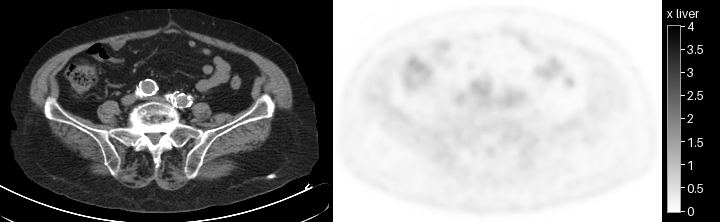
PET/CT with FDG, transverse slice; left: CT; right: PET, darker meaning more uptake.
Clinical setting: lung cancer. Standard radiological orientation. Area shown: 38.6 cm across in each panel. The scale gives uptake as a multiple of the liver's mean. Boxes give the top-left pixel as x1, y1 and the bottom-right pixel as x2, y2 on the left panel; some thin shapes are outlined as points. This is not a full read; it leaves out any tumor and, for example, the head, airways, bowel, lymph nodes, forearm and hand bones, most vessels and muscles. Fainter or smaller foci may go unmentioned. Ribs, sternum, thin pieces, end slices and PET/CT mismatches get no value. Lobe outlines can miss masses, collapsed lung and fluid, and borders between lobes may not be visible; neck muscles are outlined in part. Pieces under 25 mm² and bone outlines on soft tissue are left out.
Pelvis.
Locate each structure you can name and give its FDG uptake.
Left iliac artery, x1=166 y1=92 x2=192 y2=108, mean uptake 0.8 times the liver's. Right common iliac artery, x1=136 y1=79 x2=157 y2=95, mean uptake 0.9 times the liver's. Left iliac vein at x1=153 y1=97 x2=170 y2=103. Right common iliac vein: x1=121 y1=94 x2=136 y2=105. Left deep back muscles, x1=160 y1=155 x2=183 y2=187, mean uptake 0.3 times the liver's. Right deep back muscles x1=120 y1=153 x2=151 y2=185: mean uptake 0.3 times the liver's. Left gluteus maximus x1=203 y1=160 x2=233 y2=176: mean uptake 0.3 times the liver's. Right gluteus maximus: x1=91 y1=165 x2=102 y2=173. Left gluteus medius, x1=208 y1=120 x2=268 y2=159, mean uptake 0.3 times the liver's. Right gluteus medius, x1=49 y1=122 x2=101 y2=160, mean uptake 0.4 times the liver's. Left iliopsoas, x1=192 y1=103 x2=244 y2=127, mean uptake 0.3 times the liver's. Right iliopsoas, x1=77 y1=102 x2=118 y2=128, mean uptake 0.4 times the liver's. Left ilium outline 264,95 269,97 273,105 271,115 241,124 216,137 206,149 196,174 188,178 185,173 187,156 201,141 204,132 240,118: mean uptake 0.4 times the liver's. Right ilium outline 48,98 54,99 62,111 81,124 106,131 107,139 119,158 115,175 105,164 101,147 92,136 75,126 47,117 45,106: mean uptake 0.5 times the liver's. Sacrum x1=109 y1=119 x2=202 y2=162: mean uptake 0.6 times the liver's. Vertebra x1=131 y1=102 x2=175 y2=124: mean uptake 0.6 times the liver's.